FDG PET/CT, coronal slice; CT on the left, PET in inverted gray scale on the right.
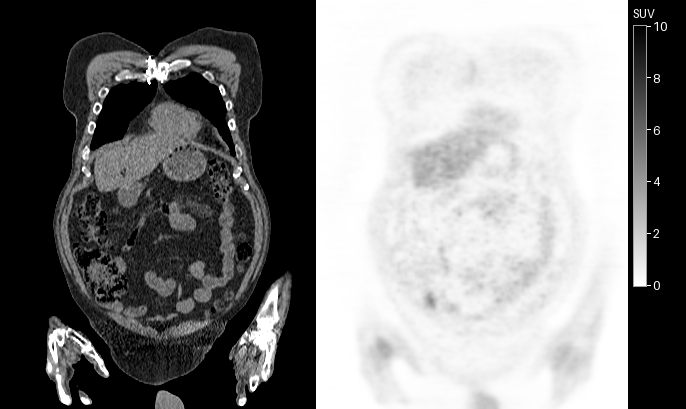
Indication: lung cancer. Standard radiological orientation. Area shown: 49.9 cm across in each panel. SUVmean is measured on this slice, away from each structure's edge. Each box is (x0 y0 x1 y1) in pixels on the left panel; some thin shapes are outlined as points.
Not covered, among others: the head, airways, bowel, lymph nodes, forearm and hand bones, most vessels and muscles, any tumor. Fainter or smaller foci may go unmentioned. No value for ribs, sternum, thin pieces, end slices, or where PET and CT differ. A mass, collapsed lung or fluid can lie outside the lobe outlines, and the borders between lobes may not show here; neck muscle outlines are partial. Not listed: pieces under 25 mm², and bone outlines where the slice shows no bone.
The plane lies in the front part of the trunk.
On this slice:
- Liver: (94 133 182 190); SUVmean about 2.6
- Right middle lobe: (91 94 153 149); SUVmean about 0.4
- Left upper lobe: outline 190,73 198,73 209,84 217,88 224,103 225,113 223,117 231,137 231,143 234,146 234,155 230,153 228,144 223,140 216,126 198,108 188,106 169,95 166,91 165,84 169,81 182,79; SUVmean about 0.4
- Right upper lobe: (106 81 156 98); SUVmean about 0.5
- Stomach: (162 143 206 181) and (117 182 142 205); SUVmean about 1.0
- Myocardium: (188 113 203 132)
- Right ventricle: (150 99 196 136); SUVmean about 1.5
- Sternum: (147 60 168 82)
- Right ribs: (98 88 107 95) and (93 103 100 113) and (88 122 95 132) and (82 146 89 160) and (80 167 86 172)
- Left ribs: (204 71 213 80) and (219 84 224 95) and (226 101 231 110) and (229 120 234 128) and (235 144 241 155) and (239 167 241 173)
There is also increased uptake at (113 298 115 303) (peak SUV 4.6 in this picture), outside the named organs.